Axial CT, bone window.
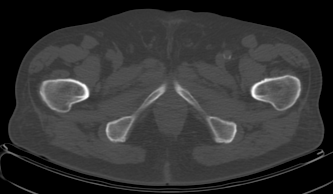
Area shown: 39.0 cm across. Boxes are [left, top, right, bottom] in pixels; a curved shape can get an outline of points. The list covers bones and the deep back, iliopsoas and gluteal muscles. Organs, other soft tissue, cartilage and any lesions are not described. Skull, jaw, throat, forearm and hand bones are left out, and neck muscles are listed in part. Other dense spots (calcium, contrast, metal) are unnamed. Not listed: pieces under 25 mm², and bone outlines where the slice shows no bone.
The slice passes through the pelvis.
[{"structure": "left ischium and pubic bone", "location": "outline 174,80 189,92 206,115 235,123 236,132 230,142 215,140 205,118 175,91"}, {"structure": "right ischium and pubic bone", "location": "outline 163,83 166,85 164,92 136,115 124,141 109,140 105,132 106,124 134,114 145,99"}, {"structure": "left femur", "location": "[250, 74, 300, 110]"}, {"structure": "right femur", "location": "[39, 78, 90, 112]"}, {"structure": "left gluteus maximus", "location": "outline 293,113 298,117 295,131 287,140 272,148 229,162 201,164 195,159 194,152 197,148 236,144 267,123"}, {"structure": "right gluteus maximus", "location": "[42, 116, 144, 163]"}, {"structure": "left iliopsoas", "location": "[240, 56, 263, 78]"}, {"structure": "right iliopsoas", "location": "[77, 56, 100, 81]"}]